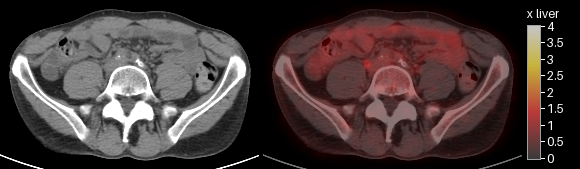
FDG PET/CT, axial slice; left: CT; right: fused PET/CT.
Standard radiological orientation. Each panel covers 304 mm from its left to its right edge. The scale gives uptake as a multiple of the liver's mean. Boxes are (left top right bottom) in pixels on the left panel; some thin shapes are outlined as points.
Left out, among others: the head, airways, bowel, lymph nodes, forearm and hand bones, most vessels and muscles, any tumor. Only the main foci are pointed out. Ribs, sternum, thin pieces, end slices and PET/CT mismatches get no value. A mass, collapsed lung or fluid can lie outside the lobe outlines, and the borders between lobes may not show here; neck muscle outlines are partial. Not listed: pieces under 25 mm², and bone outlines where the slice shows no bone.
The slice passes through the pelvis.
| Structure | Location | Uptake |
|---|---|---|
| left common iliac artery | (131 54 142 65) | - |
| right common iliac artery | (116 49 126 58) | - |
| left iliac vein | (119 59 127 64) | - |
| right iliac vein | (103 59 114 71) | - |
| left deep back muscles | (132 123 167 154) | mean uptake 0.3 times the liver's |
| right deep back muscles | (89 114 121 152) | mean uptake 0.3 times the liver's |
| left gluteus medius | outline 234,88 237,90 231,106 210,127 193,135 184,134 193,121 | mean uptake 0.3 times the liver's |
| right gluteus medius | outline 22,87 60,115 71,128 71,133 62,132 43,117 25,97 | mean uptake 0.3 times the liver's |
| left psoas | (156 63 189 97) | mean uptake 0.3 times the liver's |
| left iliacus | (189 90 213 107) | - |
| right psoas | (63 62 102 97) | mean uptake 0.4 times the liver's |
| left ilium | outline 235,55 244,65 244,75 217,102 190,121 173,142 168,135 169,129 185,111 199,107 216,92 230,59 | mean uptake 0.5 times the liver's |
| right ilium | outline 19,56 25,57 39,89 50,99 71,109 80,119 87,129 83,139 79,138 65,118 35,95 14,74 12,68 | mean uptake 0.5 times the liver's |
| sacrum | (163 107 175 114) and (82 106 89 112) | - |
| vertebra | (98 66 156 100) and outline 114,103 126,118 139,104 150,118 135,120 128,128 126,141 124,124 116,118 106,116 | mean uptake 0.7 times the liver's |